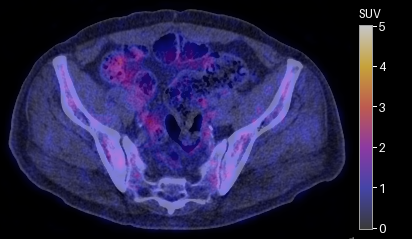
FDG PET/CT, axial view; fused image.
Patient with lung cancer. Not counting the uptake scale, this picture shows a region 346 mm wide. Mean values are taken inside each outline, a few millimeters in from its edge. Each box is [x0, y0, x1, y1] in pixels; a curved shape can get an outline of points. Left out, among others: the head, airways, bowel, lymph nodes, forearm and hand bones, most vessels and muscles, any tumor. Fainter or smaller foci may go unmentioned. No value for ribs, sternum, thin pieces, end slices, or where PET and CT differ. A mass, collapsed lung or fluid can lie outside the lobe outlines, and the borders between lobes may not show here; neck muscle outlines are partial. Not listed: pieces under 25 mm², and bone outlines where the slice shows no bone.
Pelvis.
On this slice:
- Left iliac artery: [210, 98, 216, 105]
- Right iliac artery: [128, 86, 138, 96]
- Left iliac vein: [211, 110, 222, 125]
- Right iliac vein: [133, 97, 142, 109]
- Right deep back muscles: [143, 201, 161, 209]
- Left gluteus maximus: outline 304,160 315,161 315,171 283,191 236,208 223,206 257,175; SUVmean 0.4
- Right gluteus maximus: outline 33,150 80,174 109,184 116,190 121,203 114,208 74,193 43,173 34,163; SUVmean 0.5
- Left gluteus medius: [253, 89, 321, 165]; SUVmean 0.7
- Right gluteus medius: [30, 89, 99, 166]; SUVmean 0.6
- Left gluteus minimus: outline 300,73 306,77 309,91 298,116 281,131 262,137 285,116; SUVmean 0.8
- Right gluteus minimus: outline 46,73 52,73 59,103 85,130 87,139 60,123 46,105 43,94; SUVmean 0.6
- Left iliopsoas: [216, 66, 286, 128]; SUVmean 0.7
- Right iliopsoas: [71, 69, 133, 126]; SUVmean 0.8
- Left ilium: outline 288,60 298,61 301,69 293,83 284,116 255,138 238,176 226,193 220,194 220,167 228,148 228,138 240,127 252,123 270,105 287,76; SUVmean 1.2
- Right ilium: outline 60,55 65,58 65,68 82,105 119,135 126,164 122,191 102,162 93,135 62,106 60,84 53,65 54,58; SUVmean 1.2
- Sacrum: outline 227,137 226,148 219,160 218,189 210,195 209,202 188,200 168,213 167,207 155,199 134,200 134,195 128,192 128,158 123,140 129,140 135,146 144,164 142,177 145,180 158,183 162,178 184,178 196,184 202,179 200,167 210,159 219,141; SUVmean 1.0